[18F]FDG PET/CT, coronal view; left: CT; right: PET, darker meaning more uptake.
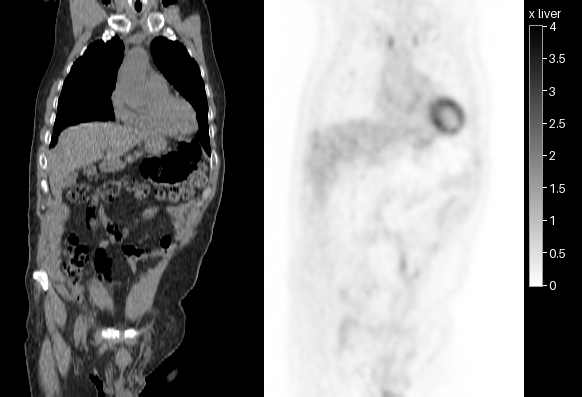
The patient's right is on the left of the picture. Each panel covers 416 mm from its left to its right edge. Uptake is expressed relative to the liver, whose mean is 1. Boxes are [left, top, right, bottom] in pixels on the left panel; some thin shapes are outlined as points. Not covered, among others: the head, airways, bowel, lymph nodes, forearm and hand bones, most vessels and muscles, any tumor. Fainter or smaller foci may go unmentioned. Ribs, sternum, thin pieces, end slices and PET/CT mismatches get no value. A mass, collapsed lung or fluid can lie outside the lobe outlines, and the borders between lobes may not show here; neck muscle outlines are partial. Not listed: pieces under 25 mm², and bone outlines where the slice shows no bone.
The plane lies in the front part of the trunk.
On this slice:
- Gallbladder: [63, 172, 76, 187]; about 0.7 x liver
- Liver: [48, 122, 149, 202]; here 0.9 times the whole liver's mean
- Lower lobe of the left lung: [204, 144, 209, 155]
- Lower lobe of the right lung: [53, 106, 106, 137]; about 0.3 x liver
- Middle lobe of the right lung: [59, 75, 115, 118] and [67, 122, 72, 124]; about 0.3 x liver
- Upper lobe of the left lung: outline 155,38 165,38 166,41 176,41 177,44 182,44 189,58 196,63 203,81 203,90 205,91 206,105 208,106 208,112 206,113 208,143 206,140 198,140 197,137 202,121 199,106 188,96 183,96 174,87 174,84 170,83 166,75 157,68 153,53 150,52 150,44 151,47; about 0.3 x liver
- Upper lobe of the right lung: [70, 38, 123, 77]; about 0.3 x liver
- Pancreas: [127, 153, 141, 162]
- Stomach with its contents: [144, 134, 166, 155] and [106, 159, 124, 171]; about 0.9 x liver
- Left lobe of the thyroid: [139, 13, 145, 18]
- Right lobe of the thyroid: [132, 13, 137, 18]
- Heart muscle: [160, 97, 197, 133]; about 1.6 x liver
- Right atrium: [111, 84, 132, 121]; about 0.8 x liver
- Left ventricle: [169, 103, 193, 130]; about 1.4 x liver
- Right ventricle: [127, 91, 173, 137]; about 0.8 x liver
- Aorta: [120, 47, 148, 105]; about 0.7 x liver
- Right femoral artery: [74, 316, 81, 340]
- Right femoral vein: [82, 322, 86, 337]
- Pulmonary artery: [148, 75, 166, 90]; about 0.8 x liver
- Right iliopsoas muscle: [50, 294, 66, 327]
- Left pubic bone near the pubic tubercle: [125, 331, 135, 337]
- Right iliac bone: [34, 272, 47, 290]; about 0.3 x liver
- Right pubic bone near the pubic tubercle: [102, 331, 118, 337]
- Left clavicle: [148, 16, 163, 30]; about 0.5 x liver
- Right clavicle: [109, 16, 129, 30]; about 0.4 x liver
- Right ribs: [103, 31, 113, 43] and [81, 47, 85, 55] and [67, 63, 71, 71] and [59, 81, 62, 90] and [53, 97, 56, 108] and [51, 116, 55, 124] and [45, 131, 50, 143] and [40, 156, 46, 168]
- Left ribs: [168, 31, 175, 40] and [188, 50, 191, 55] and [200, 69, 203, 77] and [205, 88, 208, 96] and [208, 109, 211, 118] and [209, 128, 213, 137] and [211, 153, 217, 165]
There is a focus of increased uptake in the chest, near the midline, next to the upper lobe of the right lung (up to 1.6 x liver), at [125, 41, 128, 46].